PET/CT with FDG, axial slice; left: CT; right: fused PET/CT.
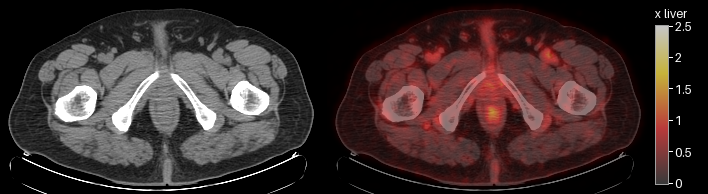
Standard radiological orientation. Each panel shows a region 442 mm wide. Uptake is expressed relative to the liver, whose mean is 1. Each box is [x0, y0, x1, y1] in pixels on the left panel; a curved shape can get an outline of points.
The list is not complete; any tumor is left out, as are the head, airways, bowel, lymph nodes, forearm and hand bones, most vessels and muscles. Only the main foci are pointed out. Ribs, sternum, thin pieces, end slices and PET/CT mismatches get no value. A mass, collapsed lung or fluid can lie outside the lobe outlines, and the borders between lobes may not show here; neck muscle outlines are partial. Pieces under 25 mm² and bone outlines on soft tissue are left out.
Pelvis.
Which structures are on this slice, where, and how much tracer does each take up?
| Structure | Location | Uptake |
|---|---|---|
| left gluteus maximus | [183, 120, 276, 162] | mean uptake 0.3 times the liver's |
| right gluteus maximus | [54, 124, 150, 163] | mean uptake 0.3 times the liver's |
| left iliopsoas | [229, 68, 243, 82] | mean uptake 0.3 times the liver's |
| right iliopsoas | [82, 69, 97, 84] | mean uptake 0.4 times the liver's |
| left inferior pubic (ischiopubic) ramus and ischium | outline 171,73 181,78 195,97 215,114 210,128 205,129 199,122 193,105 171,78 | mean uptake 0.3 times the liver's |
| right inferior pubic (ischiopubic) ramus and ischium | outline 155,72 157,72 157,77 143,91 131,111 127,129 125,131 118,129 113,122 113,114 124,106 141,83 | mean uptake 0.3 times the liver's |
| left femur | [231, 81, 270, 115] | mean uptake 0.3 times the liver's |
| right femur | [55, 85, 96, 121] | mean uptake 0.4 times the liver's |